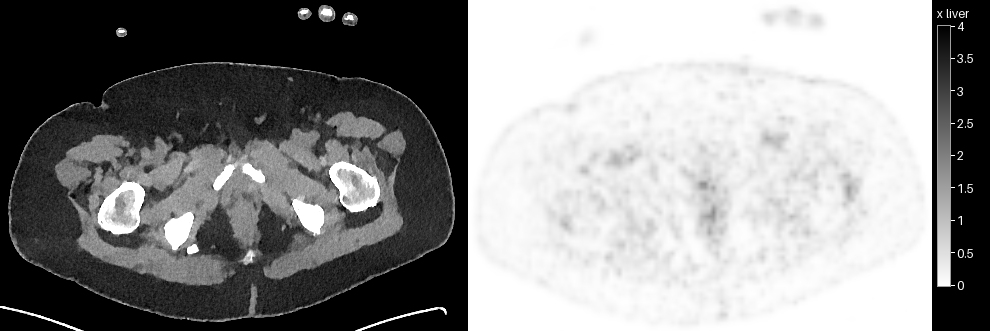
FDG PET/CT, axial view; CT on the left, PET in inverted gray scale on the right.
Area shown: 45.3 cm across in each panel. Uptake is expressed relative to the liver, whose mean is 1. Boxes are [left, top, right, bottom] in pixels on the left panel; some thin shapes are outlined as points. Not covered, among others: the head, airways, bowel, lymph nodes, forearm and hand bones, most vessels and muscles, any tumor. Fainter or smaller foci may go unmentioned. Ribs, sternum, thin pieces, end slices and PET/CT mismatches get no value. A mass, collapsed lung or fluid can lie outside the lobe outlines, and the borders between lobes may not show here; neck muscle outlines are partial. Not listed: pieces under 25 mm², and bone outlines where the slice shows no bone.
Pelvis.
| Structure | Location | Uptake |
|---|---|---|
| left gluteus maximus | outline 386,208 396,212 397,225 376,241 288,276 274,277 269,273 269,263 294,246 332,232 367,225 | about 0.3 x liver |
| right gluteus maximus | [86, 234, 226, 284] | about 0.3 x liver |
| left iliopsoas muscle | [326, 141, 347, 159] | about 0.4 x liver |
| right iliopsoas muscle | [124, 168, 140, 179] | - |
| left ischium | [291, 200, 324, 233] | about 0.5 x liver |
| left pubis | [242, 160, 266, 186] | - |
| right ischium | [164, 213, 192, 249] and [187, 246, 194, 252] | about 0.6 x liver |
| right pubis | [213, 164, 234, 190] | - |
| coccyx or lowest sacrum | [244, 251, 252, 262] | - |
| left femur | [330, 160, 380, 212] | about 0.3 x liver |
| right femur | [98, 182, 145, 233] | about 0.3 x liver |